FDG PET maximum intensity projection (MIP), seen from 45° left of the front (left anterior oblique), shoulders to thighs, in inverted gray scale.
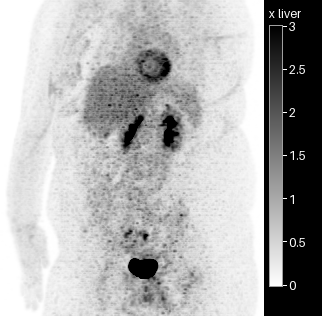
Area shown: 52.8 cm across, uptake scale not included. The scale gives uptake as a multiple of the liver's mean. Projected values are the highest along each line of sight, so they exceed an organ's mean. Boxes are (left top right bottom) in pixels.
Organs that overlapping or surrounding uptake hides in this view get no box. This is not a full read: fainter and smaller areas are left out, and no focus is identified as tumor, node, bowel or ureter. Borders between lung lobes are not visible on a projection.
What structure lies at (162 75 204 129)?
Spleen, projected value about 1.1 x the liver's mean.
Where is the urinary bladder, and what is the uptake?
At (123 253 160 280); peak above 3 times the liver's mean, the top of the scale.
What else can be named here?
Heart: (113 42 173 88); peak above 3 times the liver's mean, the top of the scale
Left kidney: (152 101 189 153); peak above 3 times the liver's mean, the top of the scale
Liver: (80 62 163 144); projected value about 1.5 x the liver's mean
Right kidney: (114 107 151 156); peak above 3 times the liver's mean, the top of the scale
Further increased uptake at (123 229 133 238) and (142 232 149 241) (highest among them: peak above 3 times the liver's mean, the top of the scale) lies outside the named organs, though on this projection it may overlap them.